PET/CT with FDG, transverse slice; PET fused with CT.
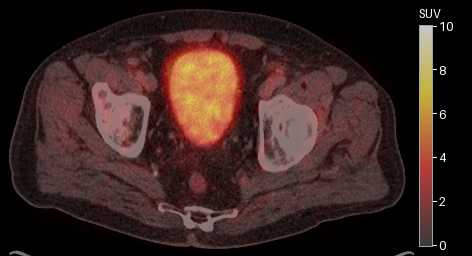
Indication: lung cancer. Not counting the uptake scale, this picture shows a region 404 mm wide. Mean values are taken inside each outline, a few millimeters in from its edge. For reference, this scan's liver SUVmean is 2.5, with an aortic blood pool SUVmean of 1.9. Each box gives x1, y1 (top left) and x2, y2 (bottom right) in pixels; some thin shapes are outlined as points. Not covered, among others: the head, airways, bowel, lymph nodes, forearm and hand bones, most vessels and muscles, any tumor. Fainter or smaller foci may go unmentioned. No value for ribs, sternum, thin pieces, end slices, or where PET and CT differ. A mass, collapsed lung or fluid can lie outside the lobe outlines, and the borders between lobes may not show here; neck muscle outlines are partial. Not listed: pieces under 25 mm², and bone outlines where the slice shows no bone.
Pelvic level.
[{"structure": "bladder", "location": "x1=175 y1=53 x2=235 y2=115", "uptake": "SUV up to 7.0 here"}, {"structure": "left external iliac or femoral artery", "location": "x1=276 y1=76 x2=286 y2=85"}, {"structure": "right external iliac or femoral artery", "location": "x1=136 y1=71 x2=143 y2=79"}, {"structure": "left external iliac or femoral vein", "location": "x1=259 y1=79 x2=275 y2=98", "uptake": "mean SUV 1.7, below the liver"}, {"structure": "right external iliac or femoral vein", "location": "x1=142 y1=74 x2=157 y2=90"}, {"structure": "left gluteus maximus", "location": "outline 369,169 375,169 383,183 382,192 371,198 310,205 254,229 230,225 247,206 261,197 295,186 349,179", "uptake": "mean SUV 0.7"}, {"structure": "right gluteus maximus", "location": "outline 42,151 48,151 65,168 97,174 137,191 154,205 157,218 151,222 141,221 89,199 44,189 38,178 38,160", "uptake": "mean SUV 0.7"}, {"structure": "left gluteus medius", "location": "x1=319 y1=114 x2=374 y2=178", "uptake": "mean SUV 0.9"}, {"structure": "right gluteus medius", "location": "x1=39 y1=85 x2=84 y2=167", "uptake": "mean SUV 1.0"}, {"structure": "left gluteus minimus", "location": "outline 341,103 351,106 345,132 317,165 299,170 326,135", "uptake": "mean SUV 1.0"}, {"structure": "right gluteus minimus", "location": "outline 70,83 78,88 83,115 109,150 89,147 65,118 65,88", "uptake": "mean SUV 1.2"}, {"structure": "left iliopsoas muscle", "location": "x1=284 y1=73 x2=340 y2=101", "uptake": "mean SUV 1.1"}, {"structure": "right iliopsoas muscle", "location": "x1=82 y1=60 x2=138 y2=93", "uptake": "mean SUV 1.1"}, {"structure": "left iliac bone and acetabulum", "location": "x1=258 y1=94 x2=315 y2=172", "uptake": "mean SUV 0.8"}, {"structure": "right iliac bone and acetabulum", "location": "x1=92 y1=83 x2=149 y2=156", "uptake": "mean SUV 1.2"}, {"structure": "sacrum", "location": "outline 159,203 166,203 170,210 178,213 186,206 219,213 235,210 237,213 215,219 212,229 204,230 199,225 204,221 200,216 195,216 192,219 194,225 187,227 178,213 159,210", "uptake": "mean SUV 0.7"}, {"structure": "left femur", "location": "x1=284 y1=117 x2=310 y2=144"}]
Increased uptake in or close to the bladder lies at x1=167 y1=49 x2=239 y2=142; SUV up to 7.0 here.